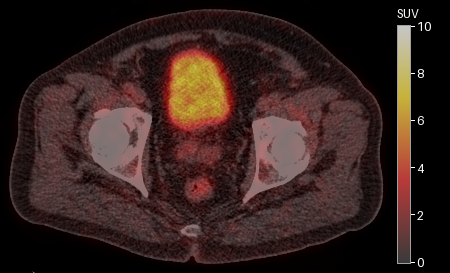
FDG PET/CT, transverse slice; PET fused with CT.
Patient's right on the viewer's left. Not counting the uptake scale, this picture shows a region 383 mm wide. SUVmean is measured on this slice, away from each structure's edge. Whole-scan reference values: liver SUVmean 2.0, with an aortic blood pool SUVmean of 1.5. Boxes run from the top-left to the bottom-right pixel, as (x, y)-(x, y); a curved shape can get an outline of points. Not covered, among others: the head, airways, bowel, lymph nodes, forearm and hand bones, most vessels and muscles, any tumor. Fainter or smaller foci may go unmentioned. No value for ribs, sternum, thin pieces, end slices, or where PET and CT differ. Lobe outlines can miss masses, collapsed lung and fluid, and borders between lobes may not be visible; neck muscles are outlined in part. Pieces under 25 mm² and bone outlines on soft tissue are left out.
The slice passes through the pelvis.
Structures:
Bladder: (169, 50)-(228, 131); SUV up to 7.6 here
Left external iliac or femoral artery: (269, 92)-(280, 101)
Right external iliac or femoral artery: (123, 82)-(133, 92)
Left external iliac or femoral vein: (257, 96)-(270, 111)
Right external iliac or femoral vein: (132, 89)-(145, 101)
Left gluteus maximus: (218, 181)-(357, 245); mean SUV 0.6
Right gluteus maximus: (32, 169)-(167, 242); mean SUV 0.7
Left gluteus medius: (317, 121)-(362, 188); mean SUV 0.8
Right gluteus medius: (37, 116)-(73, 175); mean SUV 0.7
Left gluteus minimus: (311, 116)-(339, 174); mean SUV 0.8
Right gluteus minimus: outline (67, 122) (70, 122) (71, 132) (91, 166) (83, 165) (74, 150) (64, 143) (63, 133)
Left iliopsoas muscle: (271, 89)-(330, 117); mean SUV 1.1
Right iliopsoas muscle: (83, 76)-(130, 106); mean SUV 1.0
Left iliac bone and acetabulum: (243, 116)-(308, 202); mean SUV 0.9
Right iliac bone and acetabulum: (95, 107)-(151, 194); mean SUV 0.9
Coccyx or lowest sacrum: (181, 224)-(199, 235)
Left femur: (272, 133)-(305, 163); mean SUV 0.6
Right femur: (87, 118)-(129, 156); mean SUV 0.5